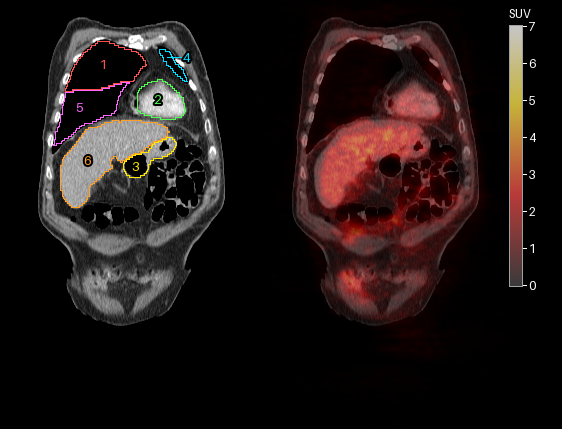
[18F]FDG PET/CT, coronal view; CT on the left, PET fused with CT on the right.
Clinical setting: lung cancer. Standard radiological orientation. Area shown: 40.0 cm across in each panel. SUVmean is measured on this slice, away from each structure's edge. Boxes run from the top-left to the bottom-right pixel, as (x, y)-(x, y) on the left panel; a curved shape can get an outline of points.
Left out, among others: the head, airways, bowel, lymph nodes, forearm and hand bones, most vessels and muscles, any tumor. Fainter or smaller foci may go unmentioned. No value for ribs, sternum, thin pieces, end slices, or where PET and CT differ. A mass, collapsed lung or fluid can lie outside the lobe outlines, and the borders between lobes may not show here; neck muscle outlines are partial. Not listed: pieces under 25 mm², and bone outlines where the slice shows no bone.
The plane lies in the front part of the trunk.
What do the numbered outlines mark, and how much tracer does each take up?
1: right upper lobe, SUVmean 0.2
2: right ventricle, SUVmean 1.6
3: stomach, SUVmean 1.0
4: left upper lobe
5: right middle lobe, SUVmean 0.3
6: liver, SUVmean 2.4
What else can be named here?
Gallbladder: (93, 184)-(94, 188)
Right lower lobe: (52, 144)-(59, 151)
Sternum: (128, 36)-(142, 48)
Right ribs: (91, 37)-(103, 42) and (74, 54)-(80, 61) and (63, 75)-(68, 83) and (59, 94)-(63, 102) and (55, 112)-(59, 121) and (48, 135)-(52, 145) and (46, 167)-(50, 179)
Left ribs: (176, 58)-(183, 66) and (189, 81)-(195, 89) and (199, 99)-(204, 111) and (205, 120)-(209, 132) and (210, 146)-(214, 151)